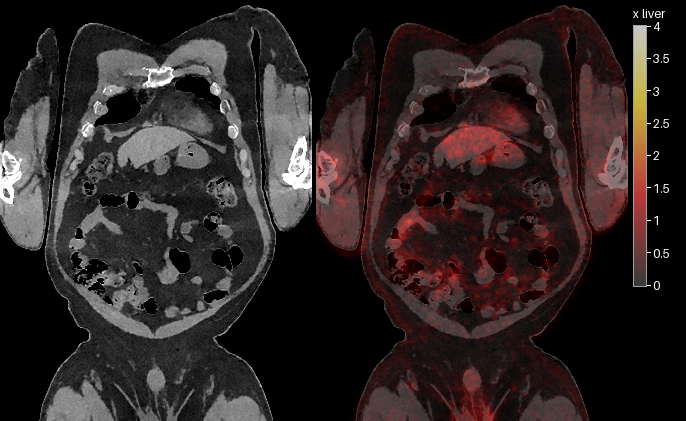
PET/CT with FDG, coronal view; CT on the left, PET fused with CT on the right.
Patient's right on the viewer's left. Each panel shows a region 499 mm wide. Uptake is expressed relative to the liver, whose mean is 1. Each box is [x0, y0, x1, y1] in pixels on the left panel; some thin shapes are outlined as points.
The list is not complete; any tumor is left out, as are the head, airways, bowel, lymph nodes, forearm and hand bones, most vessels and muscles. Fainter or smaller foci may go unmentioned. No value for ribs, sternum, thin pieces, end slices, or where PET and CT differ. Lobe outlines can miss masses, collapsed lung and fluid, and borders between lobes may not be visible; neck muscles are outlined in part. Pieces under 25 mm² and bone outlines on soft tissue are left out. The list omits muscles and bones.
The plane lies in the front part of the trunk.
[{"structure": "liver", "location": "[117, 126, 193, 166]", "uptake": "mean uptake on this slice 0.8 times the whole liver's mean"}, {"structure": "right middle lobe", "location": "[94, 96, 139, 124]", "uptake": "mean uptake 0.1 times the liver's"}, {"structure": "left upper lobe", "location": "[175, 74, 220, 106]", "uptake": "mean uptake 0.1 times the liver's"}, {"structure": "right upper lobe", "location": "[108, 90, 132, 99]"}, {"structure": "stomach", "location": "[177, 141, 209, 168] and [154, 155, 169, 174]", "uptake": "mean uptake 0.6 times the liver's"}, {"structure": "right ventricle", "location": "[181, 111, 209, 131]", "uptake": "mean uptake 0.6 times the liver's"}]